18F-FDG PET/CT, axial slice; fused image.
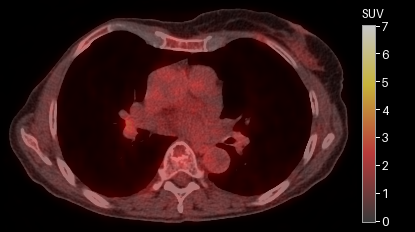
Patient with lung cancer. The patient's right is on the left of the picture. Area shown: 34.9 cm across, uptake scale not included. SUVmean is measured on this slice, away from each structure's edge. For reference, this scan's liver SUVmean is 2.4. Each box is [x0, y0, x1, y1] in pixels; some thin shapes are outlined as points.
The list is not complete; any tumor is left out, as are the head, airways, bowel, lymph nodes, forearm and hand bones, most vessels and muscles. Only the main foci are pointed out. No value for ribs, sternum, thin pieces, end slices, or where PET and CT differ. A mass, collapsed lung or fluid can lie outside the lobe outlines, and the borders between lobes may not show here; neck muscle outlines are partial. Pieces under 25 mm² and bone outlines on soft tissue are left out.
Thoracic level.
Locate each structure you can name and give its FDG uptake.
[{"structure": "left lower lobe", "location": "[209, 114, 310, 195]", "uptake": "SUVmean 0.5, well below the liver"}, {"structure": "right lower lobe", "location": "[59, 130, 173, 196]", "uptake": "SUVmean 0.6, well below the liver"}, {"structure": "right middle lobe", "location": "[57, 66, 142, 132]", "uptake": "SUVmean 0.5, well below the liver"}, {"structure": "left upper lobe", "location": "[189, 39, 310, 135]", "uptake": "SUVmean 0.4, well below the liver"}, {"structure": "right upper lobe", "location": "[66, 31, 187, 95] and [57, 108, 67, 133]", "uptake": "SUVmean 0.4, well below the liver"}, {"structure": "left atrium", "location": "[177, 116, 199, 132]"}, {"structure": "aorta", "location": "[148, 66, 185, 102] and [203, 146, 230, 173]", "uptake": "SUVmean 1.8, below the liver"}, {"structure": "pulmonary artery", "location": "[186, 66, 216, 96] and [239, 137, 248, 145] and [133, 122, 141, 127]", "uptake": "SUVmean 1.7, below the liver"}, {"structure": "left deep back muscles", "location": "[186, 193, 225, 210]", "uptake": "SUVmean 1.1"}, {"structure": "right deep back muscles", "location": "[142, 193, 176, 212]", "uptake": "SUVmean 1.1"}, {"structure": "left scapula", "location": "[323, 134, 333, 147]"}, {"structure": "right scapula", "location": "[21, 130, 49, 163]"}, {"structure": "sternum", "location": "[161, 34, 206, 51]"}, {"structure": "vertebrae (parts of two levels)", "location": "[163, 142, 198, 178] and [163, 183, 199, 202] and [177, 203, 182, 212]", "uptake": "SUVmean 1.9"}, {"structure": "right ribs", "location": "[74, 26, 110, 56] and [49, 102, 56, 138] and [59, 160, 75, 184] and [152, 169, 164, 189] and [85, 191, 110, 207]"}, {"structure": "left ribs", "location": "[270, 45, 296, 67] and [310, 93, 318, 116] and [303, 136, 315, 164] and [198, 171, 205, 184] and [253, 182, 287, 204]"}]